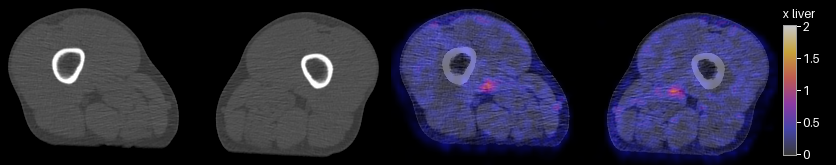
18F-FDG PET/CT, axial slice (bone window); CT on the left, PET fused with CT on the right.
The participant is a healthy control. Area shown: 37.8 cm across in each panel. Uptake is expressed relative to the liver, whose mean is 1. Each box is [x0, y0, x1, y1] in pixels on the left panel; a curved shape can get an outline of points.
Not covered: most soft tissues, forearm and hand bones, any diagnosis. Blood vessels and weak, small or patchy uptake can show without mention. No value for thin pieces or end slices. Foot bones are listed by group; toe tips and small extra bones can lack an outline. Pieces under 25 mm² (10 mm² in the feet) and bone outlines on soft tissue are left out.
The slice passes through the thighs.
Outlined structures:
- Left femur: [300, 52, 333, 89]; about 0.1 x liver
- Right femur: [51, 47, 85, 84]; about 0.1 x liver